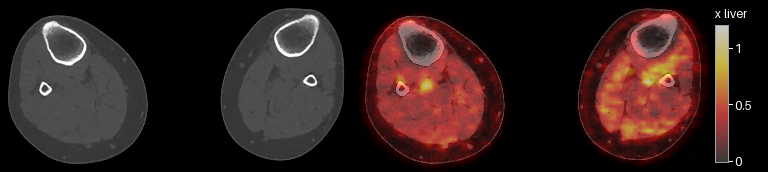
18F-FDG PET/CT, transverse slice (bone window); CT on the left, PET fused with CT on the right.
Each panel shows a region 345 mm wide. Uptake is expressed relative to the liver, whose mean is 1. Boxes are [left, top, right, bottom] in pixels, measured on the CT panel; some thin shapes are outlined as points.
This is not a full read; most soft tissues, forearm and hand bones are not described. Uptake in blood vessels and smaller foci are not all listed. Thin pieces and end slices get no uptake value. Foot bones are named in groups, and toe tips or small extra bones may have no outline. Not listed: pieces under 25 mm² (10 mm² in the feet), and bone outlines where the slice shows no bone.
Lower legs.
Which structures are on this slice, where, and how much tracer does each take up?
Left fibula: [304, 73, 317, 86]. The right fibula is at [40, 81, 51, 96]. The left tibia is at [273, 14, 320, 57], mean uptake 0.1 times the liver's. Right tibia, [41, 20, 86, 66], mean uptake 0.1 times the liver's.
There is a focus of increased uptake in the left lower leg, next to the left fibula (peak uptake 0.9 times the liver's mean), at [304, 68, 313, 74]. A blood vessel, other physiologic uptake, inflammation or a lesion can look like this.